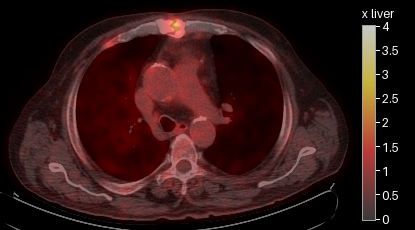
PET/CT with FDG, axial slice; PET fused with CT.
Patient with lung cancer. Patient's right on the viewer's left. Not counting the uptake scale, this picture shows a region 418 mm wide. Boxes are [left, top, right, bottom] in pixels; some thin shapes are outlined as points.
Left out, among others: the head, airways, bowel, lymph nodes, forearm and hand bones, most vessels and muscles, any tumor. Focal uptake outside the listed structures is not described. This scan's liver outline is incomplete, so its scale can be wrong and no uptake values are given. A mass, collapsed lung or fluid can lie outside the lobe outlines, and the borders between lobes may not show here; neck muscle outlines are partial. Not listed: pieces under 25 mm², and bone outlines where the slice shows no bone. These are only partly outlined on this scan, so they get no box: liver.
Chest.
Left lower lobe: [204, 143, 262, 174]. Left upper lobe: [212, 35, 282, 156]. The right upper lobe is at [76, 36, 168, 180]. The aorta is at [142, 64, 176, 99] and [190, 120, 216, 147]. The pulmonary artery is at [178, 64, 212, 116]. The left deep back muscles are at [189, 177, 217, 197]. Right deep back muscles at [153, 179, 179, 198]. The left scapula is at outline 304,147 312,147 314,148 314,151 301,156 293,169 286,175 272,182 259,186 259,183 261,181 272,181 283,176 288,172 295,164 300,150. Right scapula: outline 53,162 59,163 63,167 67,178 71,182 80,185 90,192 104,193 110,198 104,195 92,194 71,184 67,181 62,171 52,171 49,168 49,164. The sternum is at [156, 20, 185, 37]. Vertebrae (parts of two levels): [157, 135, 207, 183] and [181, 181, 185, 193]. The right ribs are at [67, 83, 82, 158] and [105, 180, 143, 194]. Left ribs at [253, 42, 274, 60] and [278, 101, 291, 147].